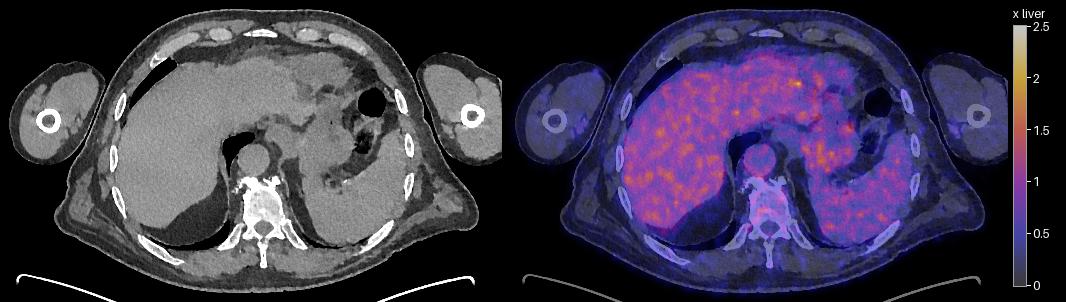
PET/CT with FDG, axial view; CT on the left, PET fused with CT on the right.
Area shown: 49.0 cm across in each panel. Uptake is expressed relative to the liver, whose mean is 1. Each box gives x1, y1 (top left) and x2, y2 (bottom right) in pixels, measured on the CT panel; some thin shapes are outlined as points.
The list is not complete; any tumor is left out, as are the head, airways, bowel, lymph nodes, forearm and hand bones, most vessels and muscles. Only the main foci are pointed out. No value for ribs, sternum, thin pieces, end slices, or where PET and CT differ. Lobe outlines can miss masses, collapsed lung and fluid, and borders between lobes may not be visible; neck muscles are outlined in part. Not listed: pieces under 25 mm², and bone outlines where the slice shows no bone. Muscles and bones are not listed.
Level of the lung bases and upper abdomen.
[{"structure": "liver", "location": "x1=117 y1=55 x2=314 y2=226", "uptake": "here 1.0 times the whole liver's mean"}, {"structure": "right lower lobe", "location": "x1=225 y1=133 x2=251 y2=164 and outline 226,224 228,225 227,234 219,243 201,249 180,247 205,241 216,235"}, {"structure": "right middle lobe", "location": "outline 168,58 172,59 175,65 156,78 131,103 131,96 137,86 154,67"}, {"structure": "spleen", "location": "x1=303 y1=133 x2=405 y2=243", "uptake": "mean uptake 0.8 times the liver's"}, {"structure": "stomach", "location": "x1=288 y1=101 x2=354 y2=175", "uptake": "mean uptake 0.9 times the liver's"}, {"structure": "myocardium", "location": "x1=335 y1=74 x2=346 y2=84"}, {"structure": "right ventricle", "location": "x1=298 y1=54 x2=335 y2=81", "uptake": "mean uptake 0.6 times the liver's"}, {"structure": "aorta", "location": "x1=237 y1=144 x2=270 y2=175", "uptake": "mean uptake 0.7 times the liver's"}, {"structure": "inferior vena cava", "location": "x1=222 y1=118 x2=242 y2=132"}]